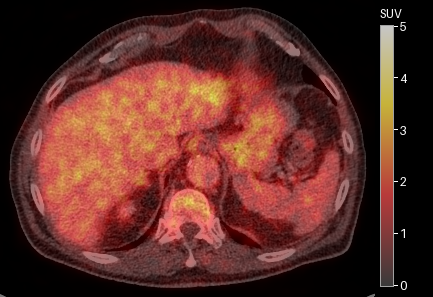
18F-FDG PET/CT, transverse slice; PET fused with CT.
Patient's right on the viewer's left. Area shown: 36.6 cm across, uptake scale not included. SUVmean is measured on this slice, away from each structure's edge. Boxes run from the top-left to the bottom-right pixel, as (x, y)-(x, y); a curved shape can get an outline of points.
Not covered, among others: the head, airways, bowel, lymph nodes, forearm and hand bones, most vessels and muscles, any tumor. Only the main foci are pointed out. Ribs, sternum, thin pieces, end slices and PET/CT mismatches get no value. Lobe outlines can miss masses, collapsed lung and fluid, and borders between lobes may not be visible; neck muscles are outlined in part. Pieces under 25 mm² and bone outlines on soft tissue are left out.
Lower chest and upper abdomen.
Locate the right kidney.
At (120, 204)-(133, 216).
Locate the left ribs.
At (320, 77)-(339, 99) and (343, 132)-(351, 153) and (336, 181)-(347, 211) and (213, 218)-(224, 237) and (257, 249)-(293, 260).
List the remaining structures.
Portal and splenic vein: (279, 172)-(285, 180)
Spleen: (232, 149)-(339, 234); SUVmean 1.5
Right ribs: (46, 78)-(64, 102) and (31, 130)-(41, 154) and (31, 184)-(44, 214) and (156, 219)-(165, 235) and (85, 252)-(118, 262)
Right adrenal gland: (139, 172)-(150, 188)
Inferior vena cava: (142, 140)-(173, 168); SUVmean 2.0
Stomach: (214, 97)-(298, 176); SUVmean 2.2
Right deep back muscles: (126, 246)-(184, 271); SUVmean 0.6
Liver: (38, 61)-(224, 245); SUVmean 2.2
Left deep back muscles: (197, 246)-(253, 271); SUVmean 0.8
Right lower lobe: (123, 231)-(148, 248)
Left lower lobe: (226, 226)-(256, 245)
Left upper lobe: (303, 67)-(328, 94)
Aorta: (186, 155)-(219, 188); SUVmean 1.8
Vertebrae (parts of two levels): (160, 189)-(221, 248) and (186, 249)-(194, 266); SUVmean 2.2